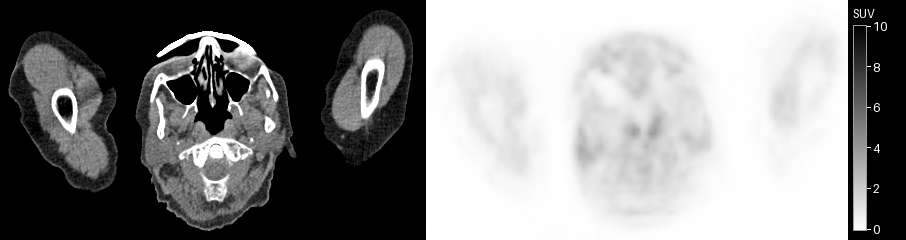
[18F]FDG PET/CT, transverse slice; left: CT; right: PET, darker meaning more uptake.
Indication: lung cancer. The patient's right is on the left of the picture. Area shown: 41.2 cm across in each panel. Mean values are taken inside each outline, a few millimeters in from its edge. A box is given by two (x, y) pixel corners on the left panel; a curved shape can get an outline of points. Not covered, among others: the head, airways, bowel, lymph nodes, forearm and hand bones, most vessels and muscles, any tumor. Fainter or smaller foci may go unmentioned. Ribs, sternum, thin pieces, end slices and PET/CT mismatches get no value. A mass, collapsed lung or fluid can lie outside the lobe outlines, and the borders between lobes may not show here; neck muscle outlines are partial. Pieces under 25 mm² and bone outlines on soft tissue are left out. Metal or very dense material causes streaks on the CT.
Level of the upper cervical spine.
On this slice:
- Left humerus: (361, 53)-(383, 119); SUVmean 0.9
- Right humerus: (52, 86)-(77, 133); SUVmean 0.6
- Cervical vertebrae (parts of two levels): (179, 138)-(252, 165) and (210, 146)-(221, 157) and (204, 177)-(226, 200); SUVmean 1.8
A focus of increased uptake lies at the level of the upper neck, left of the midline, next to the spine, at (221, 116)-(235, 139); peak SUV 3.8 in this picture. There is a focus of increased uptake at the level of the upper neck, near the midline, next to the spine (peak SUV 3.7 in this picture), at (200, 125)-(213, 138). There is a focus of increased uptake at the level of the upper neck, far right of the midline (peak SUV 3.2 in this picture), at (152, 137)-(166, 159).